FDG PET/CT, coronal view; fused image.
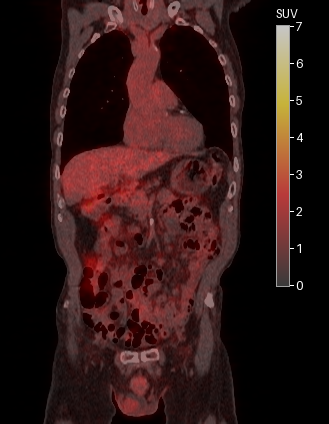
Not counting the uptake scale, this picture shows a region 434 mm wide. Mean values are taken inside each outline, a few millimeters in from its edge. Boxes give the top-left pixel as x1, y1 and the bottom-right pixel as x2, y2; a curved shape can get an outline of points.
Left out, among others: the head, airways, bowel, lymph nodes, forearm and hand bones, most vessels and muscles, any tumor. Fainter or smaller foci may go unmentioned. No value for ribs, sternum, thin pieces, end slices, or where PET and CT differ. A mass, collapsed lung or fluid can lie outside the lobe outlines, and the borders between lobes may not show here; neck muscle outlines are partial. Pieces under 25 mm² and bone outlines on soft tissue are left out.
The plane lies in the middle of the trunk.
| Structure | Location | Uptake |
|---|---|---|
| gallbladder | x1=84 y1=189 x2=99 y2=198 | - |
| liver | x1=62 y1=146 x2=172 y2=205 | SUVmean 1.8 |
| left lower lobe | x1=206 y1=124 x2=231 y2=157 | SUVmean 0.2 |
| right lower lobe | x1=60 y1=122 x2=122 y2=170 | SUVmean 0.2 |
| right middle lobe | x1=63 y1=77 x2=127 y2=130 | SUVmean 0.3 |
| left upper lobe | x1=161 y1=26 x2=228 y2=134 | SUVmean 0.3 |
| right upper lobe | x1=74 y1=30 x2=131 y2=85 | SUVmean 0.3 |
| pancreas | x1=126 y1=191 x2=146 y2=215 and x1=156 y1=188 x2=175 y2=203 | SUVmean 1.4 |
| stomach | x1=171 y1=158 x2=209 y2=194 | SUVmean 0.8 |
| left thyroid lobe | x1=145 y1=13 x2=157 y2=29 | SUVmean 1.1 |
| right thyroid lobe | x1=138 y1=17 x2=144 y2=27 | - |
| myocardium | outline 173,113 192,114 200,120 203,128 203,138 198,147 191,151 173,151 162,145 156,134 156,129 160,129 167,140 175,146 190,146 198,138 199,129 196,124 190,119 171,119 170,114 | SUVmean 0.8 |
| right atrium | x1=121 y1=105 x2=153 y2=145 | SUVmean 1.4 |
| left ventricle | x1=156 y1=116 x2=198 y2=145 | SUVmean 1.2 |
| right ventricle | x1=145 y1=131 x2=160 y2=147 | SUVmean 1.3 |
| aorta | x1=126 y1=49 x2=160 y2=119 | SUVmean 1.5 |
| portal and splenic vein | x1=110 y1=178 x2=117 y2=185 | - |
| pulmonary artery | x1=152 y1=81 x2=175 y2=108 | SUVmean 1.5 |
| left iliopsoas | x1=200 y1=317 x2=208 y2=335 | - |
| left pubic bone | x1=140 y1=349 x2=158 y2=363 | SUVmean 0.9 |
| left ilium | x1=204 y1=291 x2=212 y2=307 | - |
| right pubic bone near the pubic tubercle | x1=120 y1=351 x2=137 y2=363 | SUVmean 0.9 |
| right ilium | x1=63 y1=300 x2=67 y2=307 | - |
| left clavicle | x1=168 y1=2 x2=178 y2=16 | SUVmean 0.6 |
| right clavicle | x1=108 y1=6 x2=122 y2=23 | SUVmean 0.8 |
| right ribs | x1=104 y1=23 x2=115 y2=31 and x1=91 y1=34 x2=98 y2=42 and x1=79 y1=51 x2=83 y2=57 and x1=68 y1=69 x2=74 y2=78 and x1=63 y1=88 x2=68 y2=97 and x1=60 y1=107 x2=66 y2=117 and x1=57 y1=133 x2=62 y2=143 and x1=55 y1=165 x2=58 y2=177 and x1=57 y1=193 x2=62 y2=207 | - |
| left ribs | x1=176 y1=19 x2=185 y2=25 and x1=194 y1=26 x2=202 y2=33 and x1=209 y1=39 x2=216 y2=46 and x1=219 y1=54 x2=225 y2=65 and x1=225 y1=75 x2=231 y2=85 and x1=229 y1=96 x2=233 y2=106 and x1=231 y1=122 x2=235 y2=136 and x1=234 y1=158 x2=237 y2=170 and x1=228 y1=182 x2=235 y2=196 | - |